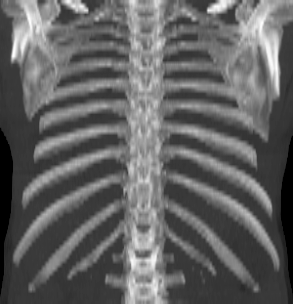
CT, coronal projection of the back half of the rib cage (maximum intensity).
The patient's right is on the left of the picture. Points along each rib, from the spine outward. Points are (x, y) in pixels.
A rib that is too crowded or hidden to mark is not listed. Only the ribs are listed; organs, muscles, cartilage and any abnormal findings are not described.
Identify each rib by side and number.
Right 1st rib: (115, 7)
Right 2nd rib: (116, 20) (75, 23)
Right 3rd rib: (116, 32)
Right 4th rib: (117, 47) (96, 45)
Right 5th rib: (117, 64) (96, 64) (75, 68)
Right 6th rib: (116, 83) (95, 85) (74, 89)
Right 7th rib: (115, 105) (94, 105) (73, 112)
Right 8th rib: (115, 128) (94, 130) (73, 139)
Right 9th rib: (115, 149) (94, 155) (74, 166)
Right 10th rib: (115, 176) (94, 187) (73, 199)
Right 11th rib: (115, 206) (94, 222) (73, 240)
Right 12th rib: (114, 235) (93, 255) (74, 270)
Left 1st rib: (173, 7) (194, 10)
Left 2nd rib: (174, 18) (216, 22)
Left 3rd rib: (175, 32) (196, 28)
Left 4th rib: (175, 47) (196, 47)
Left 5th rib: (175, 66) (196, 64) (216, 70)
Left 6th rib: (174, 85) (195, 85) (216, 89)
Left 7th rib: (173, 105) (194, 105) (215, 112)
Left 8th rib: (172, 128) (194, 130) (215, 140)
Left 9th rib: (173, 151) (194, 155) (215, 166)
Left 10th rib: (174, 175) (194, 186) (215, 197)
Left 11th rib: (173, 206) (194, 221) (214, 241)
Left 12th rib: (173, 237) (193, 253) (214, 271)